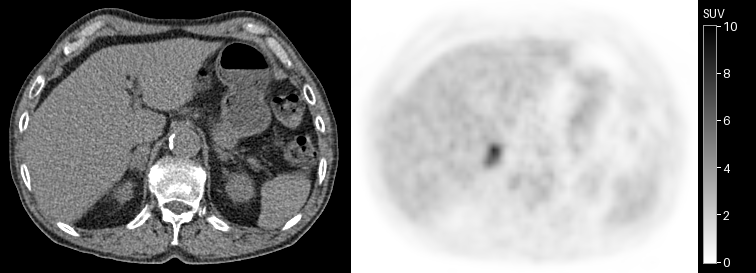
FDG PET/CT, transverse slice; CT on the left, PET in inverted gray scale on the right.
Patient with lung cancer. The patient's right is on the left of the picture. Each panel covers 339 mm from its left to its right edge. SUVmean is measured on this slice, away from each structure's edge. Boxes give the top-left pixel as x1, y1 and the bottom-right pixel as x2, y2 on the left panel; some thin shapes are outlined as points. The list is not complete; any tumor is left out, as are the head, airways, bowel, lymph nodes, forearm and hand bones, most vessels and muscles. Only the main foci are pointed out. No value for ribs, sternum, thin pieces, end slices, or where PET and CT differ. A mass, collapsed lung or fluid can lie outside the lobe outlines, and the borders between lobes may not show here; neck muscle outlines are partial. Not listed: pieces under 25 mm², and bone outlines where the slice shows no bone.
Abdomen.
Anatomy and uptake:
- Left adrenal gland: x1=215 y1=146 x2=232 y2=159
- Right adrenal gland: x1=130 y1=144 x2=148 y2=172; no mean, as the focus overlaps it
- Left kidney: x1=225 y1=173 x2=254 y2=201; SUVmean about 1.6, below the liver
- Right kidney: x1=112 y1=180 x2=134 y2=202
- Liver: x1=25 y1=37 x2=221 y2=221; SUVmean about 2.2
- Spleen: x1=258 y1=173 x2=311 y2=227; SUVmean about 2.0, similar to the liver
- Stomach: x1=195 y1=40 x2=269 y2=147; SUVmean about 1.4, below the liver
- Aorta: x1=170 y1=126 x2=200 y2=156; SUVmean about 1.6, below the liver
- Inferior vena cava: x1=138 y1=130 x2=160 y2=144
- Portal and splenic vein: x1=133 y1=99 x2=140 y2=109
- Left deep back muscles: x1=182 y1=223 x2=257 y2=253; SUVmean about 0.8
- Right deep back muscles: x1=102 y1=222 x2=169 y2=252; SUVmean about 0.8
- Vertebra: x1=148 y1=166 x2=204 y2=209 and outline 164,210 175,216 191,213 189,221 181,222 178,227 177,244 172,242 175,238 172,223 162,218; SUVmean about 1.9
- Right ribs: x1=30 y1=76 x2=44 y2=96 and x1=19 y1=111 x2=27 y2=130 and x1=21 y1=163 x2=29 y2=189 and x1=127 y1=207 x2=150 y2=229 and x1=58 y1=222 x2=77 y2=235
- Left ribs: x1=304 y1=85 x2=314 y2=102 and x1=316 y1=116 x2=323 y2=130 and x1=319 y1=159 x2=326 y2=181 and x1=284 y1=214 x2=300 y2=229 and x1=208 y1=216 x2=229 y2=230
A focus of increased uptake lies over the right adrenal gland, at x1=133 y1=143 x2=150 y2=166; peak SUV 8.1 in this picture.